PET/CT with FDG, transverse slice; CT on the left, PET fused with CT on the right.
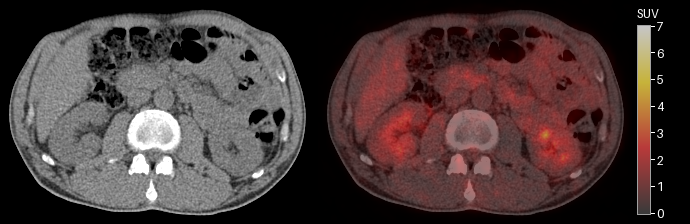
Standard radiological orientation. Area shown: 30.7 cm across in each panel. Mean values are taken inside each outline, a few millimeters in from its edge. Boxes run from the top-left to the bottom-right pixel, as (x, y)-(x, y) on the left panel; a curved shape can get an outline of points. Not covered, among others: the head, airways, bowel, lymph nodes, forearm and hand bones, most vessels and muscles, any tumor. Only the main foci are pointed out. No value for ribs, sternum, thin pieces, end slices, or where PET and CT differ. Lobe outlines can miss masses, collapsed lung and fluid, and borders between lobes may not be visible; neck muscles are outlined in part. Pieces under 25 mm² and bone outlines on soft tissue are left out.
Abdominal level.
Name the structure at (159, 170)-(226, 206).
Left paraspinal muscles, mean SUV 0.7.
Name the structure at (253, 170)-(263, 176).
Left rib.
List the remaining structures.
Pancreas: (127, 65)-(163, 87); mean SUV 1.6
IVC: (127, 88)-(150, 104); mean SUV 0.9
Left psoas muscle: (181, 117)-(201, 159); mean SUV 0.5
Right kidney: (48, 102)-(106, 162); mean SUV 1.8
Liver: (36, 36)-(89, 141); mean SUV 1.3
Aorta: (153, 88)-(173, 109); mean SUV 0.9
Right psoas muscle: (104, 114)-(127, 155); mean SUV 1.0
Vertebrae (parts of two levels): (128, 110)-(180, 150) and (128, 154)-(144, 173) and (164, 156)-(173, 175) and (139, 160)-(147, 172) and (156, 162)-(166, 173) and (147, 183)-(157, 199)
Right rib: (42, 154)-(52, 164)
Right paraspinal muscles: (74, 167)-(144, 204); mean SUV 0.6
Left kidney: (210, 128)-(261, 175); mean SUV 1.7